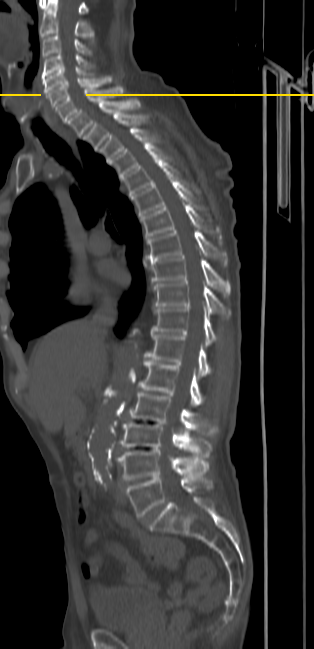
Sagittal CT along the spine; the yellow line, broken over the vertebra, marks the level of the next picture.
The slice is at C6.
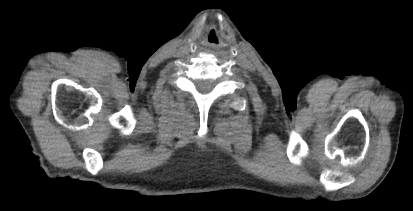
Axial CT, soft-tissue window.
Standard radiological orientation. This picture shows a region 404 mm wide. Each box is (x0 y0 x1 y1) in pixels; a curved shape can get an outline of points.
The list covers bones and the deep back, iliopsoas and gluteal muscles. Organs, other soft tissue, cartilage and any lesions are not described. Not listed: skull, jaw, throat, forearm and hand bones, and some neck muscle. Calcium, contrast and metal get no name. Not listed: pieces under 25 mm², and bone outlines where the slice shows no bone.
[{"structure": "C6 vertebra", "location": "(176 56 233 77)"}, {"structure": "part of C7", "location": "outline 178,78 189,81 200,95 208,95 224,81 238,82 243,86 213,99 206,114 206,131 199,134 199,106 190,91 177,85"}, {"structure": "part of T1", "location": "(234 100 244 109)"}, {"structure": "left clavicle", "location": "(287 132 309 163)"}, {"structure": "right clavicle", "location": "(106 106 134 134)"}, {"structure": "left humerus", "location": "(324 109 368 167)"}, {"structure": "right humerus", "location": "(51 78 100 130)"}, {"structure": "left scapula", "location": "(321 155 352 189)"}, {"structure": "right scapula", "location": "(83 148 101 173)"}, {"structure": "left deep back muscles (part)", "location": "(211 114 235 144)"}, {"structure": "right deep back muscles (part)", "location": "(170 103 195 138)"}]